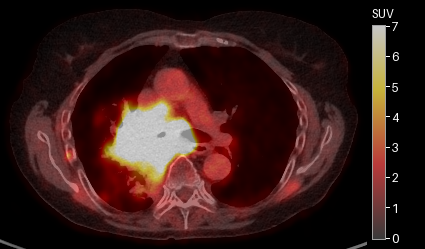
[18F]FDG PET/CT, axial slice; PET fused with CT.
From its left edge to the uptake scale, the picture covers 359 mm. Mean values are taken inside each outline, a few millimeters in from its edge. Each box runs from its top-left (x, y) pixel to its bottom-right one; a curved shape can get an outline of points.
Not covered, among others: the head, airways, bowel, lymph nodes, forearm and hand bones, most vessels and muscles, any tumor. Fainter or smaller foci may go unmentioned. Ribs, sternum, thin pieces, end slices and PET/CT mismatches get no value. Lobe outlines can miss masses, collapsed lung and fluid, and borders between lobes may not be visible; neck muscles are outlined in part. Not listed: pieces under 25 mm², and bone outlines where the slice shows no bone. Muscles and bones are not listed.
Chest.
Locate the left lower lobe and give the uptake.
At (211, 138) to (292, 205) and (218, 147) to (227, 155); SUVmean 0.7.
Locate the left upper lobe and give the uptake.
At (182, 47) to (297, 144); SUVmean 0.6.
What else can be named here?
Pulmonary artery: (187, 96) to (231, 144); SUVmean 2.5
Right upper lobe: (73, 47) to (166, 161); SUVmean 0.5
Right lower lobe: (84, 158) to (151, 211); SUVmean 1.4
Aorta: (154, 69) to (189, 100) and (204, 153) to (230, 180); SUVmean 2.4
An area of increased uptake lies in the chest, right of the midline, next to the spine, covering (105, 101) to (196, 181); peak above SUV 7, the top of the scale.